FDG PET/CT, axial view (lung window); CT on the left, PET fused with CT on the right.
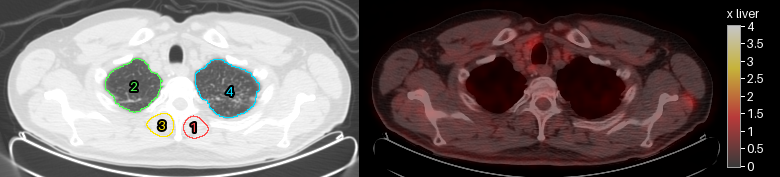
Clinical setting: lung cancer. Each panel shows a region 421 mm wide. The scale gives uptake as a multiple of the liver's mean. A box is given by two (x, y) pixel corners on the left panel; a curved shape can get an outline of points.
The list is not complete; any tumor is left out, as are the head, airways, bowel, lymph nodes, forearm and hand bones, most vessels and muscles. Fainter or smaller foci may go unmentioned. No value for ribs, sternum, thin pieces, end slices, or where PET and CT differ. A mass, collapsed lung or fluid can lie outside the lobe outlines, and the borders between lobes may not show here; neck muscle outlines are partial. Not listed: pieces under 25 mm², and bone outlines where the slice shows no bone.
Lower neck and top of the chest.
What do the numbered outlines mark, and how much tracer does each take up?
1: left deep back muscles, mean uptake 0.4 times the liver's
2: right upper lobe, mean uptake 0.3 times the liver's
3: right deep back muscles, mean uptake 0.4 times the liver's
4: left upper lobe, mean uptake 0.3 times the liver's
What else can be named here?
Left clavicle: (206, 30)-(228, 48)
Right clavicle: (129, 29)-(151, 45)
Left scapula: outline (299, 93) (311, 94) (314, 98) (300, 105) (299, 113) (287, 131) (287, 145) (279, 145) (284, 136) (284, 129) (279, 125) (265, 123) (248, 130) (263, 119) (284, 118) (292, 110)
Right scapula: outline (56, 88) (65, 93) (73, 109) (95, 111) (104, 118) (76, 118) (73, 125) (81, 141) (78, 144) (71, 142) (73, 131) (62, 116) (60, 104) (45, 97) (48, 90); mean uptake 0.6 times the liver's
Vertebrae (parts of two levels): (166, 77)-(191, 90) and outline (183, 90) (191, 91) (192, 103) (198, 110) (182, 120) (180, 139) (177, 140) (173, 116) (166, 110) (155, 114) (153, 111) (168, 100) (171, 92)
Right ribs: (114, 55)-(131, 64) and (95, 69)-(105, 82) and (147, 92)-(165, 110) and (99, 94)-(114, 110)
Left ribs: (227, 56)-(246, 65) and (254, 70)-(265, 79) and (262, 87)-(271, 102) and (194, 91)-(199, 100) and (217, 116)-(257, 130)